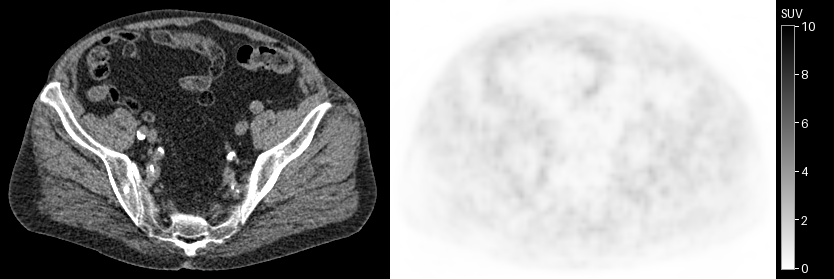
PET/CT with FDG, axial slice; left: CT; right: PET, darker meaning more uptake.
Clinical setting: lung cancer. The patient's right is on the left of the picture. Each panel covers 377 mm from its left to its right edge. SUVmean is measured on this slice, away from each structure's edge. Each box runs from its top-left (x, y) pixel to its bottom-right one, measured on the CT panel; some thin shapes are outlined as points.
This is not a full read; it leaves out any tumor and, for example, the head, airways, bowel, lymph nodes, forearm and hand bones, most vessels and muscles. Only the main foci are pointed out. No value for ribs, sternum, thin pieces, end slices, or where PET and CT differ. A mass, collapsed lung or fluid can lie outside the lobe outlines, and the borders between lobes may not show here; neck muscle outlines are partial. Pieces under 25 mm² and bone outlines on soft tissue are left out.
Pelvis.
Anatomy and uptake:
Left iliac artery: (250, 101) to (262, 113)
Right iliac artery: (137, 126) to (146, 137)
Left iliac vein: (235, 120) to (248, 134)
Right iliac vein: (146, 129) to (157, 142)
Left gluteus maximus: (232, 188) to (354, 251); SUVmean 0.7
Right gluteus maximus: (41, 177) to (145, 248); SUVmean 0.7
Left gluteus medius: (277, 123) to (356, 199); SUVmean 1.0
Right gluteus medius: (33, 123) to (109, 193); SUVmean 0.8
Left gluteus minimus: outline (329, 112) (342, 115) (345, 122) (313, 157) (291, 173) (283, 174) (289, 161) (311, 144) (321, 120); SUVmean 1.0
Right gluteus minimus: outline (47, 108) (54, 111) (60, 124) (97, 158) (97, 162) (93, 162) (58, 136) (47, 117); SUVmean 0.8
Left iliopsoas: (250, 92) to (323, 148); SUVmean 1.0
Right iliopsoas: (72, 103) to (134, 150); SUVmean 1.1
Left ilium: outline (326, 101) (330, 107) (320, 117) (308, 145) (283, 166) (274, 184) (243, 221) (241, 206) (246, 201) (250, 174) (257, 158) (285, 140) (309, 112); SUVmean 1.3
Right ilium: outline (53, 81) (59, 83) (77, 122) (103, 145) (126, 155) (134, 166) (140, 208) (136, 219) (132, 219) (121, 205) (110, 184) (104, 161) (64, 127) (56, 108) (41, 99) (41, 92); SUVmean 1.2
Sacrum: outline (134, 168) (156, 209) (153, 211) (154, 221) (164, 231) (172, 225) (172, 215) (175, 214) (203, 218) (207, 225) (216, 228) (228, 222) (239, 208) (236, 230) (222, 242) (207, 241) (193, 254) (187, 254) (173, 241) (150, 236) (147, 226) (140, 221) (140, 194); SUVmean 1.0